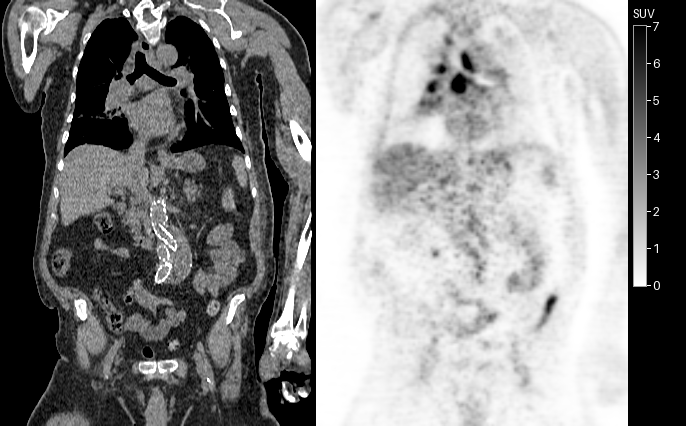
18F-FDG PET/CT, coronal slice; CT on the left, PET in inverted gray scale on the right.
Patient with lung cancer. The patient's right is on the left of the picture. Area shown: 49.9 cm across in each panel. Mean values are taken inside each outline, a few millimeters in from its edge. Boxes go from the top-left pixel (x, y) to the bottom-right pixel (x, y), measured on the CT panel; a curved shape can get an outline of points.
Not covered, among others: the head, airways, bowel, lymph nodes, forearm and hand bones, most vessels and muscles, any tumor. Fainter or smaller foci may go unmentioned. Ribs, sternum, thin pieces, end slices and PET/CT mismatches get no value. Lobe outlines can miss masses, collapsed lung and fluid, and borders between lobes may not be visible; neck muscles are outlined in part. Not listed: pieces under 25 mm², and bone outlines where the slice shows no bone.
The plane lies in the middle of the trunk.
Anatomy and uptake:
Left kidney: (190, 223) to (194, 228)
Liver: (60, 145) to (148, 224); mean SUV 2.6
Lower lobe of the left lung: (171, 68) to (243, 151) and (197, 36) to (203, 38); mean SUV 0.7, well below the liver
Lower lobe of the right lung: (65, 118) to (130, 153); mean SUV 0.6, well below the liver
Middle lobe of the right lung: (71, 98) to (123, 128); mean SUV 1.3, below the liver
Upper lobe of the left lung: (166, 17) to (220, 72) and (180, 90) to (189, 98); mean SUV 0.7, well below the liver
Upper lobe of the right lung: (75, 19) to (135, 110); mean SUV 0.8 outside the focus, well below the liver
Pancreas: (122, 205) to (140, 234) and (183, 182) to (199, 202); mean SUV 1.6, below the liver
Spleen: (232, 156) to (246, 185)
Stomach with its contents: (164, 150) to (204, 172); mean SUV 2.5; within 1 cm of its outline or inside it: SUV up to 4.2 here
Left atrium: (130, 96) to (171, 134); mean SUV 2.7, similar to the liver
Aorta: (150, 199) to (191, 271) and (157, 45) to (177, 65); mean SUV 1.8, below the liver
Left external iliac or femoral artery: outline (197, 342) (201, 342) (203, 345) (203, 352) (211, 366) (212, 376) (207, 376) (206, 374) (204, 369) (204, 357) (197, 348)
Right external iliac or femoral artery: outline (118, 340) (121, 340) (121, 342) (116, 349) (114, 356) (111, 358) (109, 369) (105, 371) (105, 357) (113, 343); mean SUV 1.6, below the liver
Right common iliac artery: (155, 276) to (162, 282)
Left femoral vein: (193, 351) to (203, 374)
Right femoral vein: (115, 357) to (118, 363)
IVC: (124, 137) to (145, 174) and outline (136, 180) (144, 188) (146, 213) (152, 237) (149, 237) (144, 230) (143, 220) (140, 215) (140, 205) (136, 202) (135, 195) (131, 190); mean SUV 2.4, similar to the liver
Portal or splenic vein: (115, 186) to (125, 194) and (183, 180) to (189, 187)
Pulmonary artery: (171, 69) to (189, 82) and (118, 86) to (130, 97); mean SUV 3.3, above the liver
Left paraspinal muscles: (155, 0) to (164, 3)
Right paraspinal muscles: (129, 0) to (138, 3)
Left gluteus minimus: (233, 310) to (240, 318)
Left iliopsoas muscle: (207, 304) to (231, 365); mean SUV 0.8
Right iliopsoas muscle: (86, 317) to (105, 352); mean SUV 0.8
Left pubis: (157, 360) to (177, 374); mean SUV 1.4
Left iliac bone: outline (235, 295) (243, 295) (243, 299) (237, 304) (234, 314) (227, 324) (226, 321) (230, 311) (230, 300); overlapped by the focus
Right iliac bone: (74, 298) to (85, 320); mean SUV 0.9
Right pubic bone near the pubic tubercle: (139, 360) to (156, 374); mean SUV 1.1
Left humerus: (290, 120) to (310, 162); mean SUV 0.8
Right humerus: (19, 4) to (46, 72); mean SUV 0.7
Left scapula: outline (220, 0) (226, 0) (223, 10) (228, 15) (231, 27) (234, 30) (239, 30) (240, 35) (237, 38) (231, 37) (230, 24) (222, 14) (219, 14) (215, 10) (211, 12) (203, 8) (194, 8) (194, 6) (201, 6) (205, 9) (218, 9) (221, 7); mean SUV 1.7
Right scapula: (44, 9) to (67, 35); mean SUV 1.8
Vertebrae (parts of three levels): (120, 0) to (123, 5) and (135, 0) to (153, 10) and (151, 2) to (168, 16) and (133, 9) to (146, 27) and (141, 17) to (159, 42); mean SUV 2.4
Right ribs: (122, 9) to (128, 16) and (83, 34) to (89, 42) and (79, 53) to (82, 59) and (73, 68) to (76, 78) and (71, 94) to (74, 102) and (68, 114) to (71, 121) and (63, 131) to (67, 142) and (58, 160) to (62, 170) and (54, 188) to (57, 196)
Left ribs: (160, 17) to (165, 27) and (200, 21) to (208, 31) and (213, 39) to (218, 48) and (220, 58) to (225, 68) and (225, 84) to (229, 95) and (230, 107) to (235, 115) and (236, 128) to (241, 138) and (246, 156) to (249, 166) and (252, 188) to (255, 196)
An area of increased uptake lies in the chest, right of the midline, covering (133, 71) to (170, 95); peak above the display maximum of SUV 7. Focal uptake in the chest, near the midline, next to the aorta, at (144, 51) to (160, 72): peak above the display maximum of SUV 7. There is a focus of increased uptake in the chest, right of the midline, next to the middle lobe of the right lung and the pulmonary artery (peak above the display maximum of SUV 7), at (103, 77) to (125, 108). There is a focus of increased uptake in the right lung field, in or next to the upper lobe of the right lung (peak above the display maximum of SUV 7), at (117, 54) to (133, 74). A focus of increased uptake lies in the left iliac bone, at (229, 297) to (239, 312); SUV up to 6.7 here. Focal uptake at the edge of the upper lobe of the right lung, at (129, 36) to (135, 44): SUV up to 5.0 here.